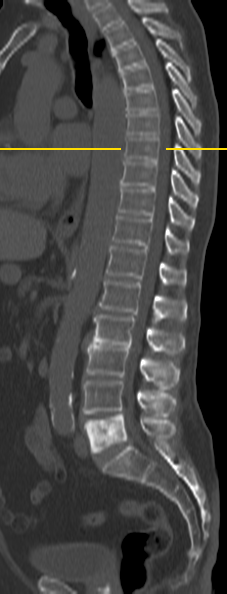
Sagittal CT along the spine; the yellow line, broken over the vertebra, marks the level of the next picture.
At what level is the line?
The slice is at T8.
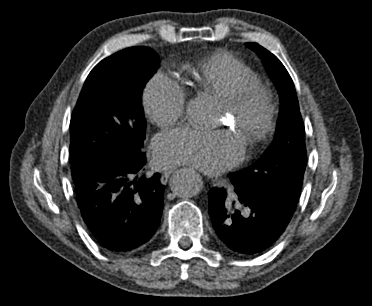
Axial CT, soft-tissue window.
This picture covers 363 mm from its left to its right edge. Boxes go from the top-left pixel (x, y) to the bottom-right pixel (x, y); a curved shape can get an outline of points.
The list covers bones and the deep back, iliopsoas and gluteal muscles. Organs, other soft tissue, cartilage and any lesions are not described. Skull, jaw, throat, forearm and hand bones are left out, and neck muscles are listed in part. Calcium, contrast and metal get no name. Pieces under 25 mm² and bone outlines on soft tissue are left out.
The part of T7 is at (181, 263) to (187, 278). The T8 vertebra is at (151, 202) to (218, 265). Left rib 4 at (273, 49) to (300, 90). Left rib 5 at (305, 117) to (311, 135). The left rib 6 is at (308, 149) to (317, 170). Left rib 7: (299, 182) to (310, 210). The left rib 8 is at outline (282, 242) (280, 250) (269, 261) (252, 265) (230, 264) (233, 261) (256, 259) and (212, 251) to (221, 259). The right rib 4 is at (81, 50) to (107, 81). Right rib 5: (62, 108) to (69, 131). The right rib 6 is at (61, 145) to (67, 164). Right rib 7 at (63, 177) to (72, 199). The right rib 8 is at (77, 225) to (107, 259). Sternum at (179, 28) to (214, 40). Left scapula: (312, 173) to (336, 218). Right scapula: (34, 171) to (57, 212). Left paraspinal muscles: (190, 260) to (232, 281). Right paraspinal muscles: (133, 259) to (180, 281).